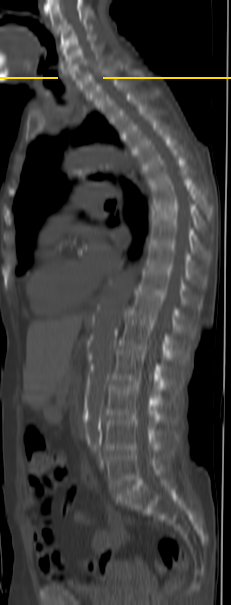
Sagittal CT along the spine; the yellow line, broken over the vertebra, marks the level of the next picture.
The slice is at C6.
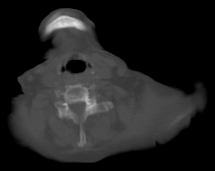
Transverse CT slice, bone window.
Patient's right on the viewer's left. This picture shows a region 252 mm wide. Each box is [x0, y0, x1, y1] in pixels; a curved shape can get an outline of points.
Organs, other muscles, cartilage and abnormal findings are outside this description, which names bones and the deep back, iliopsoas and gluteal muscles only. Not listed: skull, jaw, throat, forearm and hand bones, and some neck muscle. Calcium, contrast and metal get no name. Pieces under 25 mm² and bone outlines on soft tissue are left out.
[{"structure": "C6 vertebra", "location": "[55, 84, 87, 101]"}, {"structure": "part of C7", "location": "[54, 97, 79, 122] and [78, 91, 98, 118]"}, {"structure": "part of T1", "location": "[90, 102, 111, 113] and [78, 128, 85, 145]"}, {"structure": "left 1st rib", "location": "[104, 102, 112, 107]"}, {"structure": "left deep back muscles", "location": "[87, 117, 107, 138]"}, {"structure": "right deep back muscles", "location": "[52, 118, 74, 142]"}]